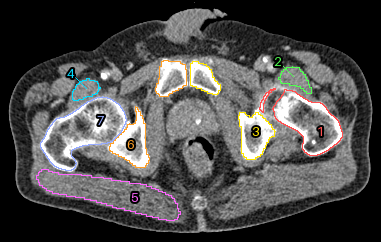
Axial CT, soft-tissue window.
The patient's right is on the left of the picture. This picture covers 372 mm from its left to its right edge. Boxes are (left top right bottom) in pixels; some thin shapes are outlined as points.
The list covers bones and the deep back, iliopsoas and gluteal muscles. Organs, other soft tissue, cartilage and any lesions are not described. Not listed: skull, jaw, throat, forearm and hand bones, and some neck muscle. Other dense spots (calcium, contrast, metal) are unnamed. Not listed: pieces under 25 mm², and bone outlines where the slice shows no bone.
The slice passes through the pelvis.
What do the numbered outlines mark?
1: left femur
2: left iliopsoas
3: left hip bone
4: right iliopsoas
5: right gluteus maximus
6: right hip bone
7: right femur
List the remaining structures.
Coccyx or lowest sacrum: (193 195 203 208)
Left gluteus maximus: (219 152 351 216)